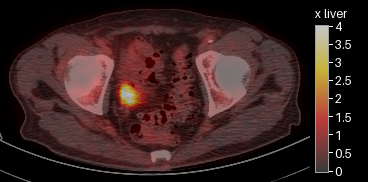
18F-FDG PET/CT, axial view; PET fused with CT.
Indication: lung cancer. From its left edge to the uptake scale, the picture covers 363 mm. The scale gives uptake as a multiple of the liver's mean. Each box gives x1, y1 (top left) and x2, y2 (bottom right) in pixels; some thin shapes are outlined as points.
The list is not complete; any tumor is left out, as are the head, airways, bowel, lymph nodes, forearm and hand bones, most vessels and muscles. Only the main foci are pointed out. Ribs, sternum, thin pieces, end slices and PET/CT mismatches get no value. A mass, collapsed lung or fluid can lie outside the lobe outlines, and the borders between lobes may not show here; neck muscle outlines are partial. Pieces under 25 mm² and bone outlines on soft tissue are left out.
Pelvic level.
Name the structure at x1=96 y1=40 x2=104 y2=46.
Right external iliac or femoral artery.
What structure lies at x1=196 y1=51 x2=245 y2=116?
Left pelvic bone around the acetabulum, about 0.7 x liver.
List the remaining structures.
Right iliopsoas muscle: x1=57 y1=34 x2=99 y2=55; about 0.5 x liver
Right femur: x1=71 y1=66 x2=93 y2=88
Right external iliac or femoral vein: x1=103 y1=46 x2=110 y2=54
Left external iliac or femoral artery: x1=206 y1=35 x2=214 y2=42
Right iliac bone and acetabulum: x1=66 y1=55 x2=112 y2=114; about 0.8 x liver
Right gluteus maximus: outline 43,110 72,119 88,132 132,150 140,159 130,161 92,154 65,144 41,126 38,114; about 0.3 x liver
Right gluteus minimus: outline 48,62 51,72 62,85 71,103 62,99 45,83 43,73; about 0.3 x liver
Left gluteus medius: x1=264 y1=63 x2=286 y2=101
Left femur: x1=215 y1=55 x2=249 y2=91; about 0.1 x liver
Left gluteus minimus: x1=249 y1=54 x2=270 y2=96
Left gluteus maximus: outline 272,101 280,102 281,114 267,128 203,153 192,154 187,151 198,139 223,124; about 0.3 x liver
Right gluteus medius: x1=17 y1=62 x2=48 y2=107; about 0.3 x liver
Left external iliac or femoral vein: x1=198 y1=42 x2=207 y2=52
Left iliopsoas muscle: x1=211 y1=32 x2=250 y2=53; about 0.4 x liver
Coccyx or lowest sacrum: x1=151 y1=150 x2=169 y2=160
Further areas of uptake in the abdomen or pelvis: x1=120 y1=84 x2=138 y2=105; peak above the display maximum of 4 x liver.